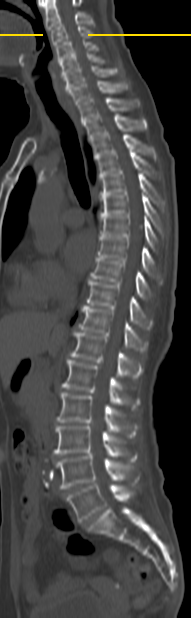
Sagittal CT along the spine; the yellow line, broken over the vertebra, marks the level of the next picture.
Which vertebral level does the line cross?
Level: C3.
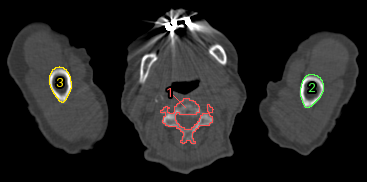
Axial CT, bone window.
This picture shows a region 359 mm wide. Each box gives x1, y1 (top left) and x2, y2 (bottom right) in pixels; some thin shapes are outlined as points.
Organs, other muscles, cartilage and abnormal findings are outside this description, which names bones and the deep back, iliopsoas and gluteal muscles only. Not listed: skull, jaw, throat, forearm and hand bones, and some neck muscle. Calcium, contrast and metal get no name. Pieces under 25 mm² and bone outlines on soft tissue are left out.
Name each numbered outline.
1: C3 vertebra
2: left humerus
3: right humerus